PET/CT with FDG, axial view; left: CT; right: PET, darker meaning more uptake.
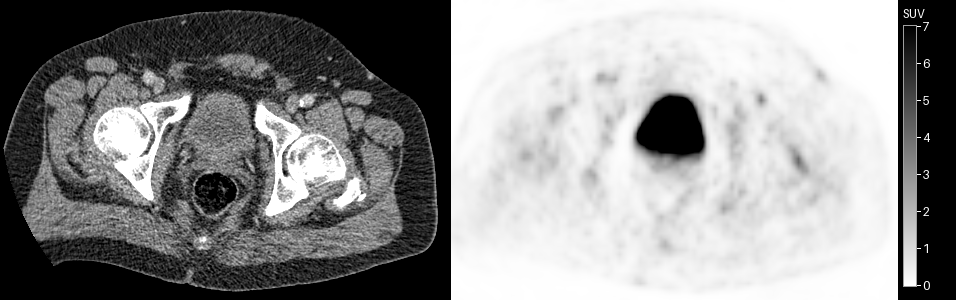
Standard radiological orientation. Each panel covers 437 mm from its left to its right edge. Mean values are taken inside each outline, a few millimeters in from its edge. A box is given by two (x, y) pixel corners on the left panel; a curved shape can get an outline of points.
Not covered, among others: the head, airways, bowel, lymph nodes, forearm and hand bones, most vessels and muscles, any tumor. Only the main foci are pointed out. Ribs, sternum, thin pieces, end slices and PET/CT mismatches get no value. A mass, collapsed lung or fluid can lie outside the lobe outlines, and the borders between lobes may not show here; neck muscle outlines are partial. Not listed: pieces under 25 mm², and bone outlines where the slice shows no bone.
Pelvis.
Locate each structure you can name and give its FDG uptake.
[{"structure": "urinary bladder", "location": "(182, 91)-(253, 154)", "uptake": "peak over SUV 7, where the scale ends"}, {"structure": "left femoral artery", "location": "(300, 94)-(314, 107)"}, {"structure": "right femoral artery", "location": "(143, 72)-(154, 84)"}, {"structure": "left femoral vein", "location": "(284, 95)-(299, 111)"}, {"structure": "right femoral vein", "location": "(152, 77)-(165, 91)"}, {"structure": "left gluteus maximus", "location": "(221, 200)-(397, 265)", "uptake": "SUVmean about 0.5"}, {"structure": "right gluteus maximus", "location": "(32, 182)-(177, 254)", "uptake": "SUVmean about 0.5"}, {"structure": "right gluteus medius", "location": "(47, 126)-(82, 179)", "uptake": "SUVmean about 1.1"}, {"structure": "right gluteus minimus", "location": "(77, 151)-(86, 165)"}, {"structure": "left iliopsoas", "location": "(306, 102)-(348, 145)", "uptake": "SUVmean about 0.8"}, {"structure": "right iliopsoas", "location": "(104, 74)-(139, 97)", "uptake": "SUVmean about 0.7"}, {"structure": "left hip bone around the acetabulum", "location": "outline (257, 103) (300, 129) (297, 141) (294, 139) (283, 149) (282, 168) (284, 174) (291, 174) (302, 182) (308, 192) (288, 210) (271, 216) (264, 209) (274, 190) (274, 146) (268, 135) (255, 125)", "uptake": "SUVmean about 1.3"}, {"structure": "right hip bone around the acetabulum", "location": "outline (184, 95) (190, 95) (187, 113) (160, 135) (150, 175) (153, 199) (146, 199) (115, 167) (115, 163) (139, 154) (147, 138) (149, 142) (152, 139) (154, 128) (138, 113) (141, 113) (141, 105) (171, 102)", "uptake": "SUVmean about 1.1"}, {"structure": "coccyx or lowest sacrum", "location": "(198, 237)-(207, 248)"}, {"structure": "left femur", "location": "(287, 134)-(363, 207)", "uptake": "SUVmean about 0.7"}, {"structure": "right femur", "location": "(93, 107)-(150, 161)", "uptake": "SUVmean about 0.6"}]